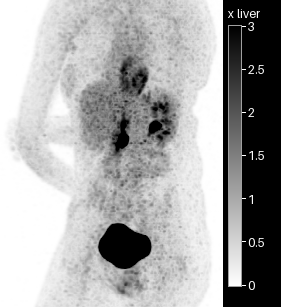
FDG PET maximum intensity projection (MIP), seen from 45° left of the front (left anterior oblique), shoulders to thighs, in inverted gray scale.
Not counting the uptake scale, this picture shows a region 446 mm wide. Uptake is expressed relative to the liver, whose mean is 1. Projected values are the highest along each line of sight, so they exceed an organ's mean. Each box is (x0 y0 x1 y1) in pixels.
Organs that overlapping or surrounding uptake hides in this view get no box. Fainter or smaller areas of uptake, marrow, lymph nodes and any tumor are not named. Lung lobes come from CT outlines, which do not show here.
[{"structure": "heart", "location": "(101 39 149 98)", "uptake": "peak above 3 times the liver's mean, the top of the scale"}, {"structure": "liver", "location": "(76 80 141 159)", "uptake": "projected value about 1.4 x the liver's mean"}, {"structure": "left kidney", "location": "(144 97 178 154)", "uptake": "peak above 3 times the liver's mean, the top of the scale"}, {"structure": "right kidney", "location": "(103 106 137 165)", "uptake": "peak above 3 times the liver's mean, the top of the scale"}, {"structure": "urinary bladder", "location": "(97 229 152 270)", "uptake": "peak above 3 times the liver's mean, the top of the scale"}]
There is also increased uptake at (98 223 134 241) on this projection (peak above 3 times the liver's mean, the top of the scale).